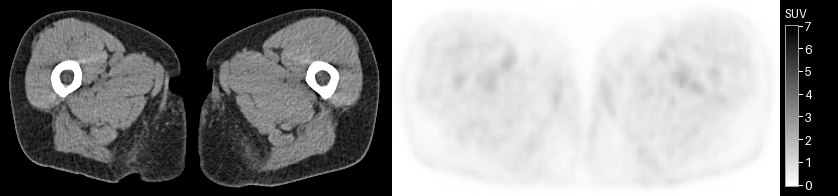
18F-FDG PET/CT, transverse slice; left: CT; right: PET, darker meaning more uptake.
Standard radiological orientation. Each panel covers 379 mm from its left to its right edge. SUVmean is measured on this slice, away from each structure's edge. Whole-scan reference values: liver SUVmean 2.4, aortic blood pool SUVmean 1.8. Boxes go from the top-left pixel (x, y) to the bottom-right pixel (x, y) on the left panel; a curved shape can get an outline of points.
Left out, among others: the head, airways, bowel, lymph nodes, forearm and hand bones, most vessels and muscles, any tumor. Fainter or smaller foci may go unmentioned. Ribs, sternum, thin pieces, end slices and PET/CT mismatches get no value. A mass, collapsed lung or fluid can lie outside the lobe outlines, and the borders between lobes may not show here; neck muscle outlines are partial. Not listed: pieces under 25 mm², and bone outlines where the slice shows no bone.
Level of the upper thighs, below the pelvic bones.
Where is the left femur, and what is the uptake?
At (306, 61) to (338, 98); SUVmean 0.9.
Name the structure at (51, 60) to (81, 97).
Right femur, SUVmean 1.0.
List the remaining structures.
Right gluteus maximus: (57, 118) to (106, 157); SUVmean 0.7
Left gluteus maximus: (272, 112) to (333, 163); SUVmean 0.6